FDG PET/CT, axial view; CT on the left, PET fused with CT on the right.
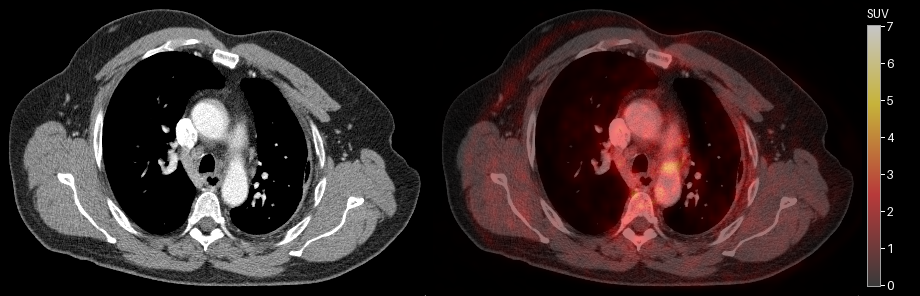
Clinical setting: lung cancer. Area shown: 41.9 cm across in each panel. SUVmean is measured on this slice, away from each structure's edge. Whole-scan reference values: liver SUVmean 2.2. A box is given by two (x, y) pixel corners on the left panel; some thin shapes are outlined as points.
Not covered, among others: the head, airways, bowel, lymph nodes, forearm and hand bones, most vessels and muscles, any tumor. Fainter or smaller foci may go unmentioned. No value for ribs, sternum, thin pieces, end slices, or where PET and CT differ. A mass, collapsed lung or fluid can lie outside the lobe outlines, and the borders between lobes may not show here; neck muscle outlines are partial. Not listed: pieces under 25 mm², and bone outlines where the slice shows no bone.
The slice passes through the chest.
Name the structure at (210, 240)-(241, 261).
Left paraspinal muscles, mean SUV 0.9.
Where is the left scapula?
Outline (350, 197) (363, 200) (359, 205) (347, 211) (343, 223) (334, 232) (310, 242) (300, 255) (291, 253) (299, 250) (308, 241) (335, 228) (342, 220).
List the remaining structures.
Left ribs: (310, 122)-(323, 164) and (316, 177)-(325, 204) and (279, 216)-(311, 244) and (222, 221)-(230, 235)
Upper lobe of the left lung: (232, 79)-(309, 235); mean SUV 0.5, well below the liver
Vertebrae (parts of two levels): (192, 192)-(221, 222) and (192, 228)-(200, 235) and (212, 228)-(220, 233) and (190, 233)-(221, 250); mean SUV 2.5
Sternum: (213, 49)-(238, 67)
Right paraspinal muscles: (170, 239)-(201, 261); mean SUV 1.1
Pulmonary artery: (229, 120)-(244, 156)
Upper lobe of the right lung: (102, 51)-(223, 219); mean SUV 0.5, well below the liver
Right ribs: (145, 45)-(172, 56) and (93, 111)-(101, 165) and (107, 199)-(135, 232) and (184, 218)-(193, 232)
Aorta: (192, 102)-(224, 138) and (221, 165)-(248, 205); mean SUV 2.0, similar to the liver
Lower lobe of the right lung: (135, 189)-(195, 233); mean SUV 0.6, well below the liver
Right scapula: outline (60, 173) (68, 173) (73, 177) (79, 204) (96, 225) (114, 241) (109, 241) (105, 234) (79, 210) (73, 190) (58, 178)